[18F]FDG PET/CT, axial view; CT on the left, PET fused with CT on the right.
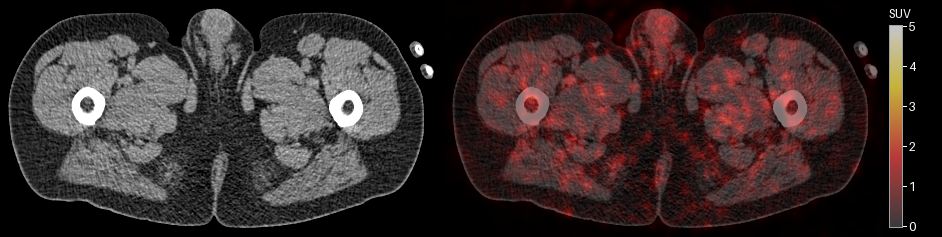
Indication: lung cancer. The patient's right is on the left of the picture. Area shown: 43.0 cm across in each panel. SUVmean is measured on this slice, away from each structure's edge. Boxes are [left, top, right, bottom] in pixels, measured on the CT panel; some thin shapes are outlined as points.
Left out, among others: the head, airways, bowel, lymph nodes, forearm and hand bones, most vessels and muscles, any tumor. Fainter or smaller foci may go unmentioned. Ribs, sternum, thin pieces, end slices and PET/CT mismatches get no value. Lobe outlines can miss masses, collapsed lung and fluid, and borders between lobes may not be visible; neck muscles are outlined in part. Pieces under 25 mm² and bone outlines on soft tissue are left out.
Upper thighs.
Structures:
Left gluteus maximus: [284, 142, 360, 198]; mean SUV 0.5
Right gluteus maximus: [67, 142, 154, 193]; mean SUV 0.6
Left femur: [329, 89, 362, 126]; mean SUV 0.8
Right femur: [71, 87, 104, 124]; mean SUV 0.9